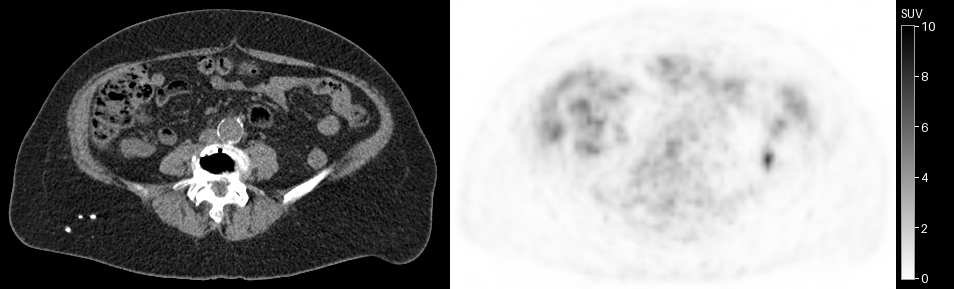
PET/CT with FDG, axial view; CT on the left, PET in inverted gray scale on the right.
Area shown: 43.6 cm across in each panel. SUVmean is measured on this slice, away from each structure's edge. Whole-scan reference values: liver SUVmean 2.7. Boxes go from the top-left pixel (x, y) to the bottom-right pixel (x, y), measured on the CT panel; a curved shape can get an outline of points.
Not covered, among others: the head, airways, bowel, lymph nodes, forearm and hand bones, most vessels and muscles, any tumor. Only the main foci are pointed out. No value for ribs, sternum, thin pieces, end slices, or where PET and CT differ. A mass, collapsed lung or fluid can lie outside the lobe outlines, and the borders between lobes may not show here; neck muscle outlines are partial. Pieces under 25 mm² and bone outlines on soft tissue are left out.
Level of the iliac crests.
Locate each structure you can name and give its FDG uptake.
Aorta, (217, 117) to (242, 141), SUVmean 1.9, below the liver. Left deep back muscles (225, 199) to (279, 238): SUVmean 1.1. Right deep back muscles (154, 193) to (209, 233): SUVmean 1.1. Left psoas, (248, 143) to (276, 178), SUVmean 0.9. Right psoas, (162, 142) to (193, 175), SUVmean 0.9. Left ilium at outline (330, 166) (330, 172) (312, 190) (295, 201) (283, 204) (283, 196) (286, 193). Right ilium at (125, 182) to (147, 195). Vertebrae (parts of two levels), outline (230, 143) (231, 146) (244, 154) (247, 160) (245, 164) (233, 158) (229, 153) (223, 152) (219, 147) (216, 152) (202, 155) (208, 146) (229, 145) and outline (194, 157) (199, 167) (210, 174) (238, 174) (247, 194) (244, 204) (240, 194) (230, 190) (229, 179) (206, 179) (205, 185) (196, 189) (193, 198) (188, 195) (187, 185) (174, 187) (194, 175) and outline (206, 188) (216, 199) (224, 199) (233, 191) (241, 199) (241, 204) (223, 202) (222, 216) (216, 221) (210, 215) (214, 205) (212, 201) (202, 199) (196, 204) (197, 194), SUVmean 1.7.
Further areas of uptake in the abdomen or pelvis: (126, 100) to (138, 111), (102, 126) to (110, 138), (314, 153) to (322, 166), (137, 145) to (147, 151), (137, 116) to (141, 123) and (144, 121) to (151, 125); highest among them: peak SUV 7.5 in this picture.